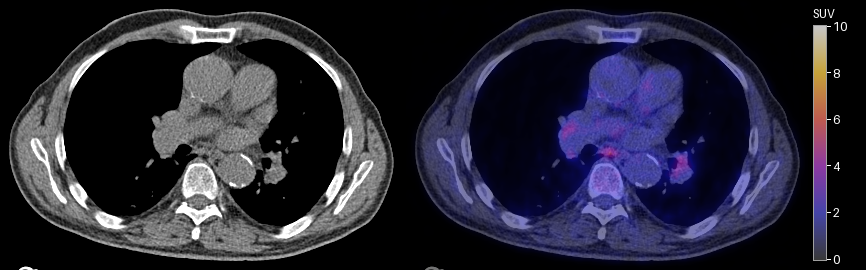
FDG PET/CT, axial slice; CT on the left, PET fused with CT on the right.
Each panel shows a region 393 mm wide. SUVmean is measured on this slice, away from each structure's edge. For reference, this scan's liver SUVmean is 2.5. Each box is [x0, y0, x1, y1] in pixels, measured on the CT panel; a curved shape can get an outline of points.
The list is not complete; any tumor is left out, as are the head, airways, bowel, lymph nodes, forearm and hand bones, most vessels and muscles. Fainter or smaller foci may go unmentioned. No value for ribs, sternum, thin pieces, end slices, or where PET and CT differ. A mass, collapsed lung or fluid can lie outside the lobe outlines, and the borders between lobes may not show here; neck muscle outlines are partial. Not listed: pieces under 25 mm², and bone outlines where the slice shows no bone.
Thoracic level.
| Structure | Location | Uptake |
|---|---|---|
| left lower lobe | [232, 170, 328, 226] | SUVmean 0.7, well below the liver |
| right lower lobe | [73, 147, 191, 215] | SUVmean 0.7, well below the liver |
| right middle lobe | [116, 85, 180, 143] | - |
| left upper lobe | [240, 39, 342, 184] | SUVmean 0.4, well below the liver |
| right upper lobe | [64, 41, 217, 169] | SUVmean 0.3, well below the liver |
| left atrium | [220, 127, 239, 141] | - |
| aorta | [186, 56, 231, 101] and [218, 154, 254, 186] | SUVmean 1.8, below the liver |
| pulmonary artery | [232, 65, 274, 106] and [164, 130, 189, 146] and [275, 167, 285, 178] | SUVmean 1.8, below the liver |
| left deep back muscles | [203, 219, 249, 244] | SUVmean 1.1 |
| right deep back muscles | [147, 216, 189, 240] | SUVmean 1.1 |
| left scapula | outline 365,161 372,162 371,168 354,188 342,208 334,213 340,196 349,188 356,172 | - |
| right scapula | outline 33,139 37,139 45,150 51,175 65,202 62,202 53,191 48,169 32,149 | - |
| sternum | [191, 27, 234, 42] | - |
| vertebrae (parts of two levels) | [183, 164, 216, 198] and [175, 204, 220, 223] and [192, 227, 199, 238] | SUVmean 2.4 |
| right ribs | [69, 51, 103, 90] and [56, 136, 65, 169] and [70, 185, 86, 207] and [96, 213, 125, 227] | - |
| left ribs | [310, 54, 340, 89] and [343, 130, 351, 155] and [326, 173, 342, 204] and [275, 218, 309, 237] | - |
Focal uptake in the chest, near the midline, at [197, 149, 209, 156]: peak SUV 4.7 in this picture. A focus of increased uptake lies in the chest, left of the midline, next to the left upper lobe, at [272, 157, 279, 164]; peak SUV 4.0 in this picture. There is a focus of increased uptake in the chest, right of the midline, next to the pulmonary artery (peak SUV 3.9 in this picture), at [158, 126, 166, 134].